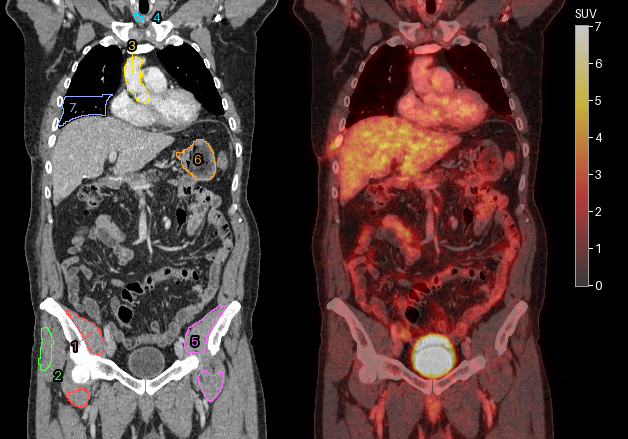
PET/CT with FDG, coronal view; CT on the left, PET fused with CT on the right.
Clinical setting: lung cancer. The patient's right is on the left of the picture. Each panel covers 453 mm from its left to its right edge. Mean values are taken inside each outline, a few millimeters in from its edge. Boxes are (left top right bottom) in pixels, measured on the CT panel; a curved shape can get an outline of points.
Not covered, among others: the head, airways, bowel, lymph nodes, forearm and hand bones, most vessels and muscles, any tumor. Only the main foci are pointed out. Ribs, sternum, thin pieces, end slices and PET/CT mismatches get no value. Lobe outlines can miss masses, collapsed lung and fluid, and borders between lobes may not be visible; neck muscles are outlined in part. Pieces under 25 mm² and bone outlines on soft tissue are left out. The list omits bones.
The plane lies in the middle of the trunk.
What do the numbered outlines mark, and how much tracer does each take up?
1: right iliopsoas, SUVmean 0.9
2: right gluteus medius, SUVmean 0.9
3: aorta, SUVmean 2.5, below the liver
4: right thyroid lobe
5: left iliopsoas, SUVmean 0.7
6: stomach, SUVmean 1.6, below the liver
7: right middle lobe, SUVmean 0.7, well below the liver
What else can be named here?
Urinary bladder: (128 347 163 377); peak above SUV 7, the top of the scale
Liver: (52 116 173 205); SUVmean 3.5
Left upper lobe: (158 43 222 113); SUVmean 0.6, well below the liver
Right upper lobe: (65 45 120 95); SUVmean 0.5, well below the liver
Pancreas: (125 169 168 184); SUVmean 2.2, below the liver
Left thyroid lobe: (143 14 150 21)
Myocardium: outline 172,86 185,88 194,94 199,103 197,117 192,123 178,127 156,125 150,121 148,105 155,107 159,117 168,122 181,122 193,112 193,103 190,98 180,91 174,91 159,101 156,99 155,92; SUVmean 2.2, below the liver
Right atrium: (110 89 144 121); SUVmean 2.5, below the liver
Left ventricle: (149 92 192 121); SUVmean 3.0, similar to the liver
Right ventricle: (141 105 149 121)
Left external iliac artery: (178 336 183 342)
Right iliac artery: (103 325 109 340)
Left external iliac or femoral vein: (174 341 182 357); SUVmean 1.5, below the liver
Right external iliac vein: (106 339 114 355); SUVmean 1.7, below the liver
Portal and splenic vein: (129 182 151 190) and (108 150 115 162)
Main pulmonary artery: (144 66 164 91); SUVmean 2.6, below the liver
Left gluteus minimus: (224 315 237 351); SUVmean 1.0
Right gluteus minimus: (49 315 64 362); SUVmean 0.9
Increased uptake in or close to the urinary bladder lies at (125 335 166 375); peak above SUV 7, the top of the scale.